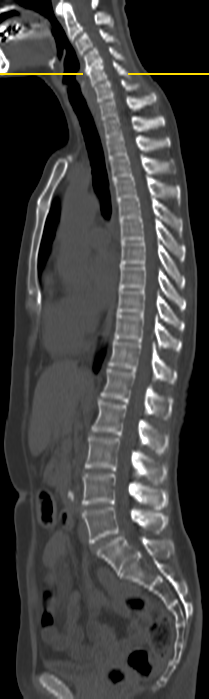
Sagittal CT along the spine; the yellow line, broken over the vertebra, marks the level of the next picture.
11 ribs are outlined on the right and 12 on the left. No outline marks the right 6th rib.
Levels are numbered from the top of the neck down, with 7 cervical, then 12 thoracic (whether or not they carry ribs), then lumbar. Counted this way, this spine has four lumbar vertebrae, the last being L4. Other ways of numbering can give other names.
The slice is at C5.
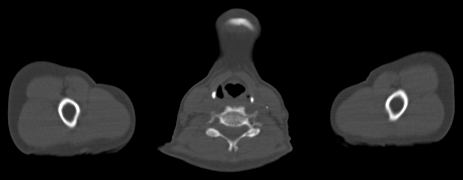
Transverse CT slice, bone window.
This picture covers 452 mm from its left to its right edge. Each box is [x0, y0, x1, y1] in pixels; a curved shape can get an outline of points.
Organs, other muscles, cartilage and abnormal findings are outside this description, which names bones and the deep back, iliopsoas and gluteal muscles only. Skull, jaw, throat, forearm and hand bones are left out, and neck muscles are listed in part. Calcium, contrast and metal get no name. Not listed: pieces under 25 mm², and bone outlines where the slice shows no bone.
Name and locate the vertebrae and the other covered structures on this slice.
C5 vertebra at [206, 107, 260, 150]. Left humerus: [385, 89, 408, 122]. Right humerus at [58, 97, 80, 128]. The left deep back muscles (part) are at [240, 142, 251, 152].